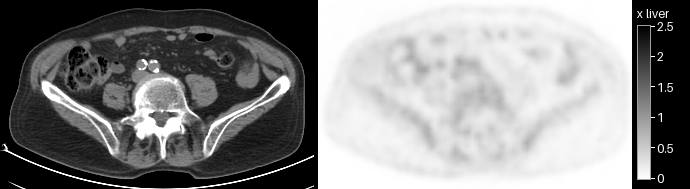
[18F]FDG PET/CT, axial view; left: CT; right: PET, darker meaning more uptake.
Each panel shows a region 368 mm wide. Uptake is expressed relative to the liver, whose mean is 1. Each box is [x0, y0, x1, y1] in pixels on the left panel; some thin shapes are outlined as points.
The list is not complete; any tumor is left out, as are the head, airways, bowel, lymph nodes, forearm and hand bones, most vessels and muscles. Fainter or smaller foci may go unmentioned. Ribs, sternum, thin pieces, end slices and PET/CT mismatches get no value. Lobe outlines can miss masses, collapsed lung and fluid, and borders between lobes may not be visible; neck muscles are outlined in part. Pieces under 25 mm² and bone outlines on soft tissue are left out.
Pelvis.
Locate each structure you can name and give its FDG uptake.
Left common iliac artery: [148, 60, 159, 71]. Right common iliac artery at [136, 59, 146, 70]. The left paraspinal muscles are at [168, 137, 200, 164], about 0.4 x liver. Right paraspinal muscles [120, 135, 157, 166]: about 0.4 x liver. Left gluteus medius, outline 272,101 275,102 273,107 263,117 232,138 220,141 234,121, about 0.2 x liver. Right gluteus medius outline 54,104 87,120 98,132 101,140 96,141 57,114 52,107: about 0.3 x liver. The left psoas muscle is at [188, 76, 214, 105], about 0.3 x liver. Right psoas muscle, [103, 84, 126, 108], about 0.3 x liver. The left iliac bone is at outline 281,77 287,79 288,88 275,98 232,120 224,128 212,152 205,155 204,142 211,125 259,99, about 0.5 x liver. Right iliac bone outline 43,81 106,121 118,142 117,153 110,153 103,137 86,117 50,99 42,89: about 0.6 x liver. Vertebrae (parts of two levels) [121, 78, 198, 157] and [144, 128, 149, 133]: about 0.6 x liver.